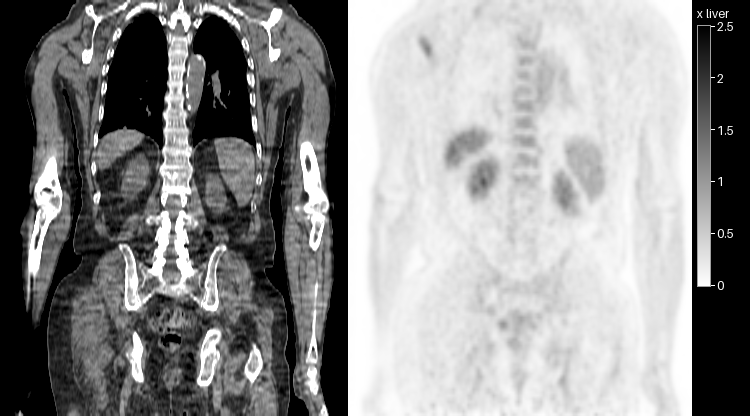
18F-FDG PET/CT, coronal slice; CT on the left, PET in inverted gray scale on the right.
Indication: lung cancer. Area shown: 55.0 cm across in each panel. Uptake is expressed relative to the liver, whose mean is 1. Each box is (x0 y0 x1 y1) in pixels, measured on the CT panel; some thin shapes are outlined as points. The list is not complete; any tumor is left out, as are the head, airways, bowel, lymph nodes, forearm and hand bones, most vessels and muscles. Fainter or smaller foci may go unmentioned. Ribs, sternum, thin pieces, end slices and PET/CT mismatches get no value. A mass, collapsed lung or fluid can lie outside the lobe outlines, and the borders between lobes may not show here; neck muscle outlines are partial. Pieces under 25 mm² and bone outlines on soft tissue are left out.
The plane lies in the back part of the trunk.
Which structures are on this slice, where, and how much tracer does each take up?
On this slice:
Left kidney: (205 175 226 212); mean uptake 1.1 times the liver's
Right kidney: (120 156 149 199); mean uptake 1.2 times the liver's
Liver: (98 128 143 168); mean uptake on this slice 1.1 times the whole liver's mean
Left lower lobe: (193 25 254 143); mean uptake 0.2 times the liver's
Right lower lobe: (99 50 167 146); mean uptake 0.2 times the liver's
Left upper lobe: outline 209,16 218,16 219,19 222,19 223,22 229,25 240,44 242,55 238,41 235,40 232,33 223,30 222,27 216,27 215,24 202,24
Right upper lobe: (109 13 165 80); mean uptake 0.2 times the liver's
Spleen: (215 138 254 205); mean uptake 0.7 times the liver's
Aorta: (186 53 205 115); mean uptake 0.7 times the liver's
Pulmonary artery: (214 78 220 90)
Left deep back muscles: (185 0 204 8)
Right deep back muscles: (158 0 177 12)
Left gluteus maximus: (258 316 270 349)
Right gluteus maximus: (70 288 107 409); mean uptake 0.3 times the liver's
Left gluteus medius: (219 253 256 327); mean uptake 0.2 times the liver's
Right gluteus medius: (94 247 123 312); mean uptake 0.3 times the liver's
Left psoas: (191 191 204 221); mean uptake 0.2 times the liver's
Right psoas: (144 181 157 215)
Left hip bone: (197 328 221 387); mean uptake 0.4 times the liver's
Left ilium: (203 244 225 312); mean uptake 0.4 times the liver's
Right ilium: (119 244 138 309); mean uptake 0.5 times the liver's
Right hip bone: (126 332 143 381); mean uptake 0.3 times the liver's
Sacrum: (136 266 205 306); mean uptake 0.5 times the liver's
Left femur: (244 347 262 384); mean uptake 0.1 times the liver's
Left humerus: (301 141 328 215) and (296 206 299 209); mean uptake 0.2 times the liver's
Right humerus: (34 156 61 212); mean uptake 0.2 times the liver's
Left scapula: outline 273,9 280,9 281,15 279,21 270,28 270,46 273,50 279,50 278,58 274,58 273,62 271,62 266,28 262,24 257,24 256,21 250,21 249,24 245,16 238,15 238,13 244,13 249,19 262,19 263,22 267,22 and (234 9 236 12)
Right scapula: outline 87,6 92,6 95,16 105,16 105,18 99,21 95,28 92,38 91,58 86,65 83,62 82,53 84,50 91,49 92,34 95,27 94,19 91,15 87,15 and (107 3 127 15)
Vertebrae (parts of 16 levels): (178 0 183 12) and (160 3 166 12) and (194 3 201 15) and (171 13 189 21) and (168 22 175 27) and (183 22 190 30) and (169 38 187 55) and (168 53 185 68) and (168 69 183 83) and (167 84 183 99) and (164 100 184 115) and (164 116 187 130) and (164 134 190 149) and (161 150 191 168) and (159 169 191 187) and (161 188 190 205) and (146 210 170 240) and (175 210 197 240) and (155 228 168 255) and (175 231 188 259) and (153 250 164 265) and (176 250 190 268); mean uptake 0.7 times the liver's
Right ribs: outline 139,3 153,3 155,8 142,8 141,12 136,12 135,15 131,15 130,18 127,18 126,21 128,13 131,12 131,9 135,9 and (160 16 166 24) and (113 28 119 40) and (167 34 170 40) and (107 50 113 58) and (103 66 107 74) and (101 84 105 96) and (99 106 102 121) and (94 134 97 146) and (92 163 94 174) and (94 191 99 202)
Left ribs: outline 203,6 218,6 227,16 232,16 234,21 239,25 239,30 234,24 231,24 230,21 227,21 223,15 218,15 217,12 204,12 and (194 19 200 24) and (189 34 191 43) and (242 41 248 52) and (248 59 253 68) and (247 75 254 87) and (250 94 254 105) and (252 116 256 130) and (257 144 260 155) and (257 175 261 184) and (252 203 255 212)